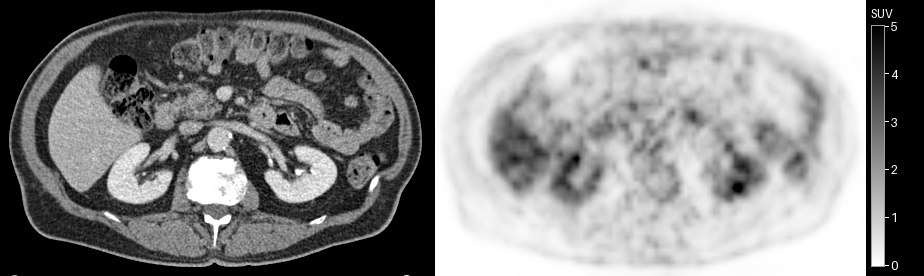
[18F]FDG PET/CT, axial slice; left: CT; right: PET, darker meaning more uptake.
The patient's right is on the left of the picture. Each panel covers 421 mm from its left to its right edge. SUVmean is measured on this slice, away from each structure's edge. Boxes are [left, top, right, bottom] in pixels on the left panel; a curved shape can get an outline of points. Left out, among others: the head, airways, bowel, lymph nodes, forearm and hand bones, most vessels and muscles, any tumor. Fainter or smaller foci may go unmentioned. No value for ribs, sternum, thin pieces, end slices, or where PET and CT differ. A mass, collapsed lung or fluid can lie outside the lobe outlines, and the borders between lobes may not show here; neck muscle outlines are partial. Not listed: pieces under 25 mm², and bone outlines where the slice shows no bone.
Abdominal level.
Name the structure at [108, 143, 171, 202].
Right kidney, SUVmean 2.9.
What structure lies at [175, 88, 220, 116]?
Pancreas, SUVmean 2.0.
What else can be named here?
Left deep back muscles: [221, 222, 294, 253]; SUVmean 0.7
Liver: [48, 65, 139, 190]; SUVmean 2.4
Right rib: [104, 211, 117, 219]
Vertebrae (parts of two levels): [190, 159, 236, 179] and [193, 176, 245, 204] and [205, 216, 230, 246]
Left ribs: [371, 176, 377, 189] and [311, 216, 325, 223]
Left kidney: [265, 147, 336, 202]; SUVmean 2.8
Right deep back muscles: [134, 222, 208, 253]; SUVmean 0.8
Inferior vena cava: [180, 120, 202, 133]; SUVmean 2.4
Left psoas: [245, 187, 256, 207]
Aorta: [206, 127, 230, 150]; SUVmean 2.0
Right psoas: [172, 171, 187, 210]; SUVmean 0.6
On PET there is increased uptake at [297, 182, 307, 192], in or next to the left kidney (peak above SUV 5, the top of the scale). On PET there is increased uptake at [137, 156, 143, 162], in or next to the right kidney (peak above SUV 5, the top of the scale).